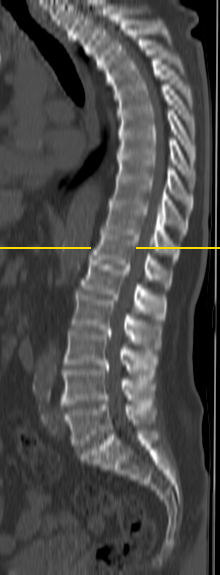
Sagittal CT along the spine; the yellow line, broken over the vertebra, marks the level of the next picture.
Level: T12.
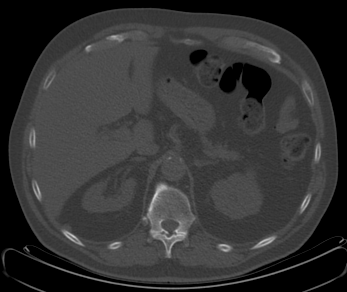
Axial CT, bone window.
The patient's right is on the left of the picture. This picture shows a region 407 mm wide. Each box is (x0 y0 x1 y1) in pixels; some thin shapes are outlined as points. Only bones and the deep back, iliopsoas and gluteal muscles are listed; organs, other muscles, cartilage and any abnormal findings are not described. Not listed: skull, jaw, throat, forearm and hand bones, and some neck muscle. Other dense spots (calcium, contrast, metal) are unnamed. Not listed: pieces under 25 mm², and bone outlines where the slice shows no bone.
On this slice:
Part of T11: outline 166,232 167,237 176,234 184,236 182,240 173,243 168,255 166,255 163,242 152,237 154,234 164,234
T12 vertebra: (147 186 194 246)
Left 7th rib: (303 85 312 104)
Left 8th rib: (315 143 320 161)
Left 9th rib: (300 194 310 212)
Left 10th rib: (251 236 275 249)
Left 11th rib: (217 244 232 251)
Right 7th rib: (44 71 55 88)
Right 8th rib: (29 128 34 147)
Right 9th rib: (32 180 40 200)
Right 10th rib: (61 230 82 245)
Right 11th rib: (107 242 121 249)
Right 12th rib: (142 216 147 223)
Left deep back muscles: (174 238 230 265)
Right deep back muscles: (106 236 162 263)